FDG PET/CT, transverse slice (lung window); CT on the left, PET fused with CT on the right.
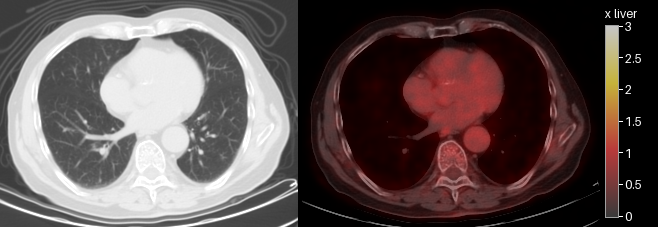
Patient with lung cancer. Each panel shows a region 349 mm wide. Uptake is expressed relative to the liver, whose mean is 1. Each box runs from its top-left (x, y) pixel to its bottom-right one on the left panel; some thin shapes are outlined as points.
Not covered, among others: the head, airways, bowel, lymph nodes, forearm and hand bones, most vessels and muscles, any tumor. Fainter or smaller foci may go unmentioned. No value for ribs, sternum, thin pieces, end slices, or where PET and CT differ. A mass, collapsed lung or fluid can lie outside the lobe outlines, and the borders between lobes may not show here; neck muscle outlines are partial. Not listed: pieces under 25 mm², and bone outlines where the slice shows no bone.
The slice passes through the chest.
| Structure | Location | Uptake |
|---|---|---|
| lower lobe of the left lung | (176, 82) to (247, 183) | about 0.2 x liver |
| lower lobe of the right lung | (38, 93) to (136, 188) | about 0.2 x liver |
| middle lobe of the right lung | (38, 37) to (138, 104) | about 0.2 x liver |
| upper lobe of the left lung | outline (185, 29) (202, 30) (228, 46) (241, 65) (244, 82) (226, 83) (201, 100) (204, 76) (197, 57) (171, 38) (154, 37) | about 0.2 x liver |
| heart muscle | outline (180, 50) (194, 57) (202, 75) (202, 91) (196, 105) (183, 112) (179, 110) (189, 101) (195, 89) (193, 69) (184, 58) (178, 57) (171, 63) (162, 82) (151, 83) (167, 57) | - |
| left atrium | (129, 99) to (178, 129) | about 0.8 x liver |
| right atrium | (99, 72) to (135, 113) | about 0.7 x liver |
| left ventricle | (149, 58) to (194, 109) | about 0.8 x liver |
| right ventricle | (125, 47) to (170, 82) | about 0.7 x liver |
| aorta | (161, 126) to (188, 151) | about 0.8 x liver |
| left paraspinal muscles | (157, 189) to (192, 204) | about 0.3 x liver |
| right paraspinal muscles | (111, 189) to (147, 207) | about 0.3 x liver |
| left scapula | (258, 134) to (263, 141) | - |
| sternum | (127, 26) to (155, 37) | - |
| vertebrae (parts of two levels) | (136, 141) to (165, 171) and (130, 176) to (176, 188) and (149, 189) to (155, 200) | about 0.7 x liver |
| right ribs | (46, 42) to (67, 60) and (32, 84) to (37, 102) and (34, 113) to (40, 130) and (40, 141) to (49, 158) and (56, 173) to (86, 195) | - |
| left ribs | (234, 49) to (245, 66) and (247, 82) to (253, 95) and (248, 105) to (254, 118) and (242, 130) to (249, 151) and (205, 172) to (230, 189) | - |